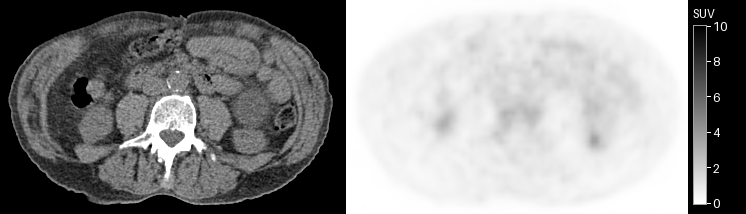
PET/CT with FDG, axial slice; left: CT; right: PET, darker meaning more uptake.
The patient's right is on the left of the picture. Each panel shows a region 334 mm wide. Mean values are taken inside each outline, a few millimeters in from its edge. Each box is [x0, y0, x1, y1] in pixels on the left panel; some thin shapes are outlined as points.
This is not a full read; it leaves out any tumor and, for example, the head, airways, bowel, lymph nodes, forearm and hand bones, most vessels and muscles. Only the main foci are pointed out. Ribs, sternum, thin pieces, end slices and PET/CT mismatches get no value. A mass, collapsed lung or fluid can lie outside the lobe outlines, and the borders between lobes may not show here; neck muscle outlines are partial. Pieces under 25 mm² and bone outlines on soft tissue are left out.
Abdomen.
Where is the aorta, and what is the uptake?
At [167, 71, 187, 90]; mean SUV 1.5.
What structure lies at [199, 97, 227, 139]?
Left psoas muscle, mean SUV 0.6.
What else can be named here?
Right kidney: [79, 108, 112, 141]
Vertebra: outline 165,97 190,99 195,111 192,134 204,145 199,150 193,144 188,150 177,151 166,176 167,155 159,148 153,150 150,142 145,147 121,146 143,134 156,103; mean SUV 2.1
IVC: [142, 77, 166, 95]; mean SUV 1.5
Right paraspinal muscles: [101, 153, 163, 193]; mean SUV 0.7
Left kidney: [236, 132, 263, 150]
Left paraspinal muscles: [176, 156, 234, 198]; mean SUV 0.8
Right psoas muscle: [116, 94, 147, 133]; mean SUV 0.7